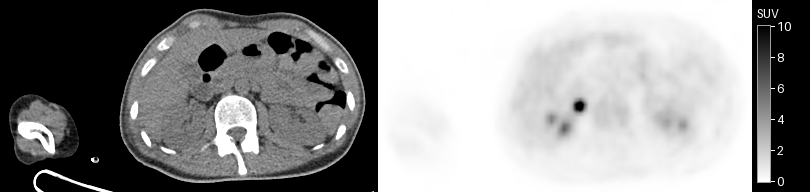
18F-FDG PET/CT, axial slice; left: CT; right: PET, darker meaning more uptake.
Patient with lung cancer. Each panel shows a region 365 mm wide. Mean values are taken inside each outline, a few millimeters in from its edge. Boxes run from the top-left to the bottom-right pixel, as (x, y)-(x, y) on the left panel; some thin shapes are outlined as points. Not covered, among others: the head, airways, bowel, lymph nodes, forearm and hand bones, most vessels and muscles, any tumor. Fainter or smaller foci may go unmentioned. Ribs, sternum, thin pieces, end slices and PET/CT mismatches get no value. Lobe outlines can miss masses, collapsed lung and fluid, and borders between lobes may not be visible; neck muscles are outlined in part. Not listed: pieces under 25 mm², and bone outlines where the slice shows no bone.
Abdominal level.
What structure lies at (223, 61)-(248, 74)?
Pancreas.
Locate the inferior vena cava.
At (216, 83)-(227, 91).
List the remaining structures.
Aorta: (234, 78)-(250, 92)
Right ribs: (159, 41)-(167, 49) and (143, 58)-(156, 74) and (131, 101)-(136, 117) and (142, 132)-(150, 145) and (162, 147)-(173, 152)
Right psoas: (205, 110)-(213, 135)
Vertebrae (parts of two levels): (212, 95)-(259, 154) and (241, 140)-(251, 151) and (227, 143)-(234, 153) and (238, 157)-(245, 173); SUVmean 1.8
Left kidney: (277, 113)-(305, 135)
Gallbladder: (182, 64)-(199, 80); SUVmean 1.2
Stomach: (239, 41)-(276, 66); SUVmean 1.3
Left psoas: (257, 104)-(267, 129)
Right deep back muscles: (179, 150)-(236, 174); SUVmean 0.5
Left deep back muscles: (248, 143)-(301, 172); SUVmean 0.5
Right humerus: (18, 122)-(54, 152); SUVmean 0.3
Left ribs: (336, 60)-(347, 71) and (348, 92)-(353, 108) and (337, 126)-(345, 137)
Right kidney: (163, 101)-(185, 140); SUVmean 2.7
Liver: outline (200, 29) (264, 30) (268, 34) (264, 39) (245, 43) (233, 51) (225, 51) (218, 43) (211, 43) (199, 53) (196, 63) (185, 63) (181, 72) (190, 81) (187, 92) (165, 110) (162, 116) (164, 137) (152, 139) (140, 111) (149, 73) (177, 41); SUVmean 1.6
On PET there is increased uptake at (171, 115)-(176, 122) and (182, 122)-(191, 134), in or next to the right kidney (brightest of these: peak SUV 6.2 in this picture).
Further areas of uptake in the abdomen or pelvis: (195, 98)-(208, 112); peak above SUV 10, the top of the scale.